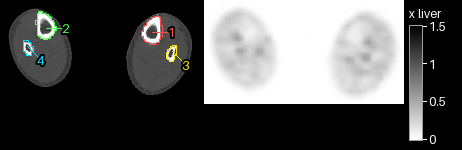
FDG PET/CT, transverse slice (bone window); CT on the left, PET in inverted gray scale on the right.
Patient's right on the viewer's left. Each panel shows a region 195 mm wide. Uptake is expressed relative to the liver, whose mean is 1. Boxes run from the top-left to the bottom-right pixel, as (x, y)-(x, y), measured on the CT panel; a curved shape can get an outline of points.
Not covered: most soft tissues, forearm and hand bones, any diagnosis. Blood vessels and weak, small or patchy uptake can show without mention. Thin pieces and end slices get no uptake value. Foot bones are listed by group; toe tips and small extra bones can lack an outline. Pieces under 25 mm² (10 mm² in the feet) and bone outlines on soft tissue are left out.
The slice passes through the lower legs.
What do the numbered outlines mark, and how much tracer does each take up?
1: left tibia, mean uptake 0.1 times the liver's
2: right tibia, mean uptake 0.1 times the liver's
3: left fibula
4: right fibula